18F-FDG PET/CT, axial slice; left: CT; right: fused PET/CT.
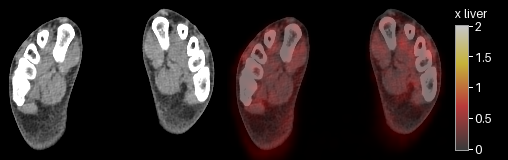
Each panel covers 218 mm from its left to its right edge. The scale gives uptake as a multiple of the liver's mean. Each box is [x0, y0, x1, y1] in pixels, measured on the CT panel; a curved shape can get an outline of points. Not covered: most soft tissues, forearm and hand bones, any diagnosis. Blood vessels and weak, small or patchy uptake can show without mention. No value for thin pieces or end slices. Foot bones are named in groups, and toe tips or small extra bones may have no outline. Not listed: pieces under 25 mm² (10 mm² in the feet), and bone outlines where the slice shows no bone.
Ankle or foot level.
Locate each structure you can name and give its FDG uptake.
[{"structure": "left metatarsal bones", "location": "[177, 24, 209, 100] and [152, 16, 169, 51]", "uptake": "mean uptake 0.2 times the liver's"}, {"structure": "right metatarsal bones", "location": "[13, 30, 48, 104] and [52, 23, 74, 62]", "uptake": "mean uptake 0.2 times the liver's"}]